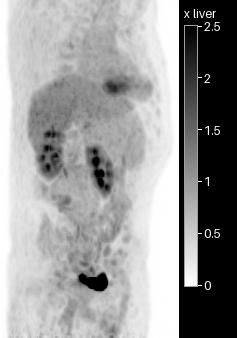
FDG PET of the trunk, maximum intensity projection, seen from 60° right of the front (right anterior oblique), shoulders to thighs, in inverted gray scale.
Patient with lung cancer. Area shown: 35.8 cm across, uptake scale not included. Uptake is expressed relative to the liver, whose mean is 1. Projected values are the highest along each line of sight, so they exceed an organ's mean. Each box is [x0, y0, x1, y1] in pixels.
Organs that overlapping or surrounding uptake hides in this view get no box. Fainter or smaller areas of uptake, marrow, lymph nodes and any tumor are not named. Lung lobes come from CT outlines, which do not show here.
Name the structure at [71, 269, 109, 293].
Bladder, peak above the display maximum of 2.5 x liver.
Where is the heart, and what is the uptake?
At [79, 59, 152, 108]; up to 2.2 x liver.
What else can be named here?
Right kidney: [32, 120, 68, 188]; peak above the display maximum of 2.5 x liver
Left kidney: [80, 142, 118, 203]; peak above the display maximum of 2.5 x liver
Liver: [24, 73, 135, 165]; around 1.1 on the scale as projected